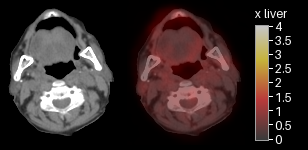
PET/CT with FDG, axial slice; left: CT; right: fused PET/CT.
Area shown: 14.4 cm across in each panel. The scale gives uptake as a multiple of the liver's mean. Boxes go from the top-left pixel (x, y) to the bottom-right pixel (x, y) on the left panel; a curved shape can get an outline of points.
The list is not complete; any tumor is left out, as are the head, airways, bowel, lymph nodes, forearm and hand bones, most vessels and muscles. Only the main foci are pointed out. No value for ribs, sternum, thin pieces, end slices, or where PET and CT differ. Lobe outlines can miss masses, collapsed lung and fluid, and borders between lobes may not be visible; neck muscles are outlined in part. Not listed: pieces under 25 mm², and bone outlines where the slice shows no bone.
Level of the middle cervical spine.
[{"structure": "cervical vertebrae (parts of two levels)", "location": "(53, 80) to (63, 86) and (40, 87) to (83, 113)"}]